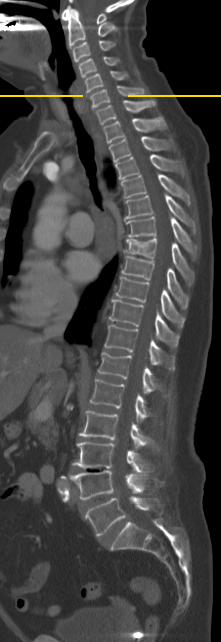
Sagittal CT along the spine; the yellow line, broken over the vertebra, marks the level of the next picture.
The line crosses the C6 vertebral body.
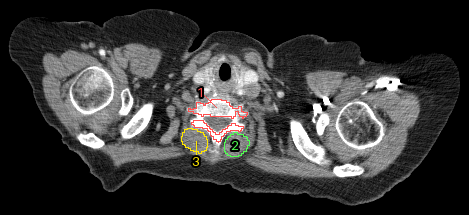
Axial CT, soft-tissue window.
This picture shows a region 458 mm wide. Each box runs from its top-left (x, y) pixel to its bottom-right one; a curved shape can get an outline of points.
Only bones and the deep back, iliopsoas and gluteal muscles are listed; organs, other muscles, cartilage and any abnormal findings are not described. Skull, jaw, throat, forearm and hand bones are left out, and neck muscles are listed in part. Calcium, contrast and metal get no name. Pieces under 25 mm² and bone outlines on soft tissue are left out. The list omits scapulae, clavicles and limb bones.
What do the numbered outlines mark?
1: C6 vertebra
2: left deep back muscles (part)
3: right deep back muscles (part)